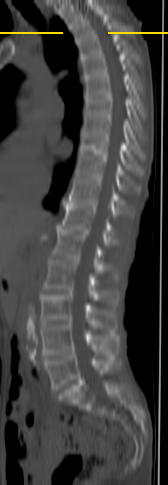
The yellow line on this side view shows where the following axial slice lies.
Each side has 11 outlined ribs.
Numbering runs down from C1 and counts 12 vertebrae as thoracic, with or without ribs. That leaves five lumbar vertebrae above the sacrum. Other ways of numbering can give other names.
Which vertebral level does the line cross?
Level: T3.
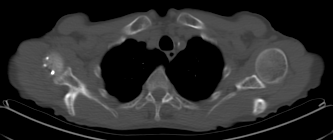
Transverse CT slice, bone window.
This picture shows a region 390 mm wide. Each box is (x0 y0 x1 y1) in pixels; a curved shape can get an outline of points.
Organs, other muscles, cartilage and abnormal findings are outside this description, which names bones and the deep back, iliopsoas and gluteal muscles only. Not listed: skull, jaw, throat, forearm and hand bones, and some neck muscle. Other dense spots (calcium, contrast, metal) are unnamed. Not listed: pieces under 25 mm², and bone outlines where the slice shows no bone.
On this slice:
T3 vertebra: (146 68 169 89) and (153 100 167 120)
Part of T4: (163 93 181 108) and (136 92 154 108)
Left 2nd rib: (223 67 229 77)
Left 3rd rib: (210 92 219 100)
Left 4th rib: (172 91 195 108)
Right 1st rib: (112 38 124 45)
Right 2nd rib: (94 67 100 77)
Right 3rd rib: (100 90 107 96)
Right 4th rib: (121 94 144 108)
Left clavicle: (179 14 207 32)
Right clavicle: (120 17 149 36)
Left humerus: (255 48 287 85)
Right humerus: (43 52 66 74)
Left scapula: (235 73 266 89) and (253 98 269 113)
Right scapula: outline 67,67 86,81 87,88 112,111 96,100 79,94 73,102 74,113 69,113 63,103 68,87 54,82 54,76 62,74
Left deep back muscles: (162 105 181 117)
Right deep back muscles: (135 104 153 117)